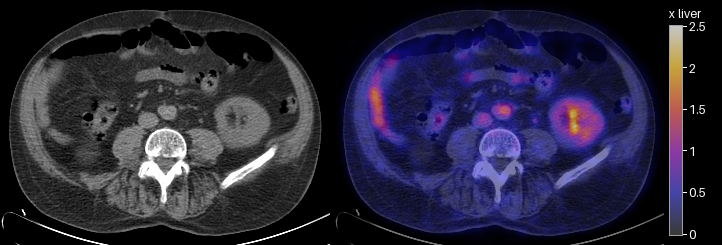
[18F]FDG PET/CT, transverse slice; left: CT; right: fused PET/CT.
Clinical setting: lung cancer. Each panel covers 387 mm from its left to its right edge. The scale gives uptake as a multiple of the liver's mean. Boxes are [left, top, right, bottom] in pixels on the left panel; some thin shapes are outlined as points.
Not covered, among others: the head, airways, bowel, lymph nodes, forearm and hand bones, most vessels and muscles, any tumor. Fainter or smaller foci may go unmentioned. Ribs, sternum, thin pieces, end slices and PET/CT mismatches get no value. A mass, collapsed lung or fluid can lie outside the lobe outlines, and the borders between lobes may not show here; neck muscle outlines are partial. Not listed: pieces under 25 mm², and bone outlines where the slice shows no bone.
Level of the iliac crests.
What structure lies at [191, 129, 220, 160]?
Left psoas, mean uptake 0.4 times the liver's.
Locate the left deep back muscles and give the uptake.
At [169, 180, 216, 217]; mean uptake 0.3 times the liver's.
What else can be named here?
Inferior vena cava: [138, 112, 158, 127]; mean uptake 0.9 times the liver's
Left ilium: outline 273,147 275,150 272,156 260,166 227,186 223,188 221,186 230,174 250,164
Liver: [50, 69, 59, 79]
Aorta: [158, 105, 176, 119]; mean uptake 1.2 times the liver's
Vertebrae (parts of two levels): [145, 129, 185, 156] and [138, 162, 152, 177] and [179, 162, 188, 172] and outline 177,163 180,165 180,173 175,174 165,187 166,198 163,202 159,181 146,173 154,164 165,175; mean uptake 0.5 times the liver's
Right psoas: [114, 126, 142, 161]; mean uptake 0.4 times the liver's
Right deep back muscles: [108, 177, 158, 214]; mean uptake 0.3 times the liver's
Left kidney: [214, 97, 269, 146]; mean uptake 1.1 times the liver's
Increased uptake in or close to the left kidney lies at [237, 112, 241, 116] and [238, 122, 242, 129]; highest among them: peak uptake 2.4 times the liver's mean.